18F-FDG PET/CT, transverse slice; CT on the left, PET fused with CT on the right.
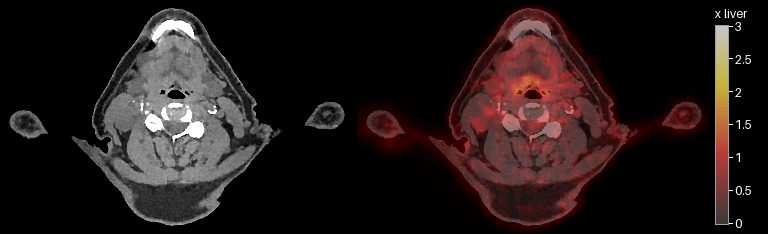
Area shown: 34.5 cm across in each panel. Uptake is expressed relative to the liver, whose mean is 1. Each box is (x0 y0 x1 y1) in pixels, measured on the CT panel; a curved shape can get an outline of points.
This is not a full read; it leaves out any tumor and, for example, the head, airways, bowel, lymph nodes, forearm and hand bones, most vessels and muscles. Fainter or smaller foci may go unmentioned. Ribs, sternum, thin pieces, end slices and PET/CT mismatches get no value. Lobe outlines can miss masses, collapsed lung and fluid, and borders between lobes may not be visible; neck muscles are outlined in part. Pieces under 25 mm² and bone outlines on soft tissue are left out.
Level of the middle cervical spine.
[{"structure": "cervical vertebra", "location": "outline 163,108 173,117 191,111 194,114 191,118 202,123 202,135 186,133 173,144 162,130 147,129 146,119 149,116 157,117 163,129 172,136 182,134 189,127 188,121 164,119 161,116"}]
A focus of increased uptake lies at the level of the middle of the neck, near the midline, in front of the spine, at (158 77 181 93); peak uptake 1.6 times the liver's mean.